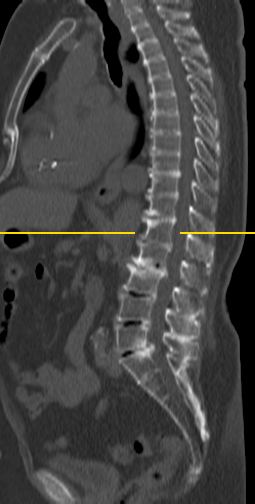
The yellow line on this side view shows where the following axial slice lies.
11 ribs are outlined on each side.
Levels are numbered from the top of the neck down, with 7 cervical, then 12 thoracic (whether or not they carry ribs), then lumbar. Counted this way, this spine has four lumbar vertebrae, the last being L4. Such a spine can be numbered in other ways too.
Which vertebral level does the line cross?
The line runs through the body of T12.
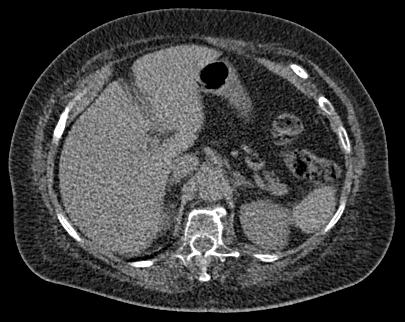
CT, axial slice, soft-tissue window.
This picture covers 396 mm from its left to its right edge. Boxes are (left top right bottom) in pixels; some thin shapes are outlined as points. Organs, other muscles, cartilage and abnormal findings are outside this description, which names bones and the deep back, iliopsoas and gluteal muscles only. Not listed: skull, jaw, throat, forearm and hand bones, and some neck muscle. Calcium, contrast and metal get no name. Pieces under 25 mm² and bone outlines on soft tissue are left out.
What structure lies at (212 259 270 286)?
Left deep back muscles.
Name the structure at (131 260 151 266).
Right 11th rib.
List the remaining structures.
Left 10th rib: (326 202 344 230)
Part of T11: (198 261 209 280)
Right 10th rib: (57 214 79 239)
Left 9th rib: (338 127 348 149)
Left 11th rib: (255 254 277 261)
Left 8th rib: (318 97 331 110)
Right deep back muscles: (138 260 197 289)
Right 9th rib: (55 110 66 136)
T12 vertebra: (175 208 238 263)